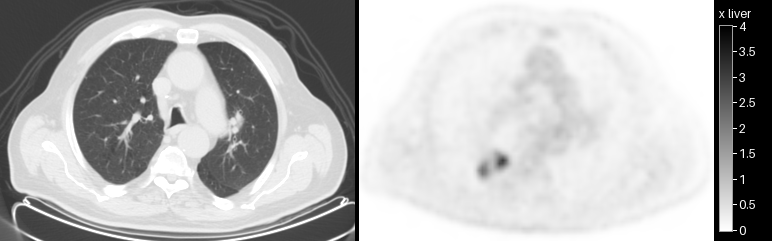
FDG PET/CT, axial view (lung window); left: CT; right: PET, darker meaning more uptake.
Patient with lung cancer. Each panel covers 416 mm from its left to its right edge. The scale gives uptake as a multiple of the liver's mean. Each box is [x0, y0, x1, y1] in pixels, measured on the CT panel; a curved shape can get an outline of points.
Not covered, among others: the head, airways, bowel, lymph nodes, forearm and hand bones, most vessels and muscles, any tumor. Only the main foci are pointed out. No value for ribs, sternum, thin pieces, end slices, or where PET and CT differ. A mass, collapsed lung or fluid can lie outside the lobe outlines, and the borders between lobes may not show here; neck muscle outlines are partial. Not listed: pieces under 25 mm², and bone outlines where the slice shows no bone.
The slice passes through the chest.
| Structure | Location | Uptake |
|---|---|---|
| left lower lobe | outline 202,157 222,182 239,190 225,197 210,191 196,169 | - |
| left upper lobe | [198, 42, 277, 188] | mean uptake 0.2 times the liver's |
| right upper lobe | [73, 38, 176, 183] | mean uptake 0.2 times the liver's |
| aorta | [168, 52, 203, 89] and [178, 127, 208, 156] | mean uptake 0.7 times the liver's |
| pulmonary artery | [198, 90, 221, 132] | mean uptake 0.7 times the liver's |
| left deep back muscles | [172, 191, 198, 210] | mean uptake 0.5 times the liver's |
| right deep back muscles | [139, 187, 164, 206] | mean uptake 0.5 times the liver's |
| left scapula | outline 298,152 305,152 306,155 302,159 297,159 291,163 288,175 281,184 268,193 262,194 254,202 252,208 241,206 250,204 264,190 269,190 276,186 286,176 291,158 | - |
| right scapula | outline 45,141 52,143 57,148 65,161 68,173 76,181 105,198 99,200 92,191 70,178 66,173 61,157 55,152 44,148 43,143 | - |
| sternum | [177, 29, 198, 43] | - |
| vertebrae (parts of two levels) | [157, 147, 187, 175] and [154, 179, 187, 196] and [176, 180, 183, 183] | mean uptake 0.6 times the liver's |
| right ribs | [112, 31, 134, 42] and outline 70,115 72,132 84,167 77,159 68,136 67,119 and [151, 169, 155, 178] and [106, 186, 125, 196] | - |
| left ribs | [247, 50, 276, 93] and [250, 163, 272, 193] and [213, 196, 231, 209] | - |
There is a focus of increased uptake in the right lung field (peak uptake 3.0 times the liver's mean), at [135, 153, 149, 169]. There is a focus of increased uptake in the right lung field, in or next to the right upper lobe (peak uptake 2.1 times the liver's mean), at [119, 162, 129, 176].